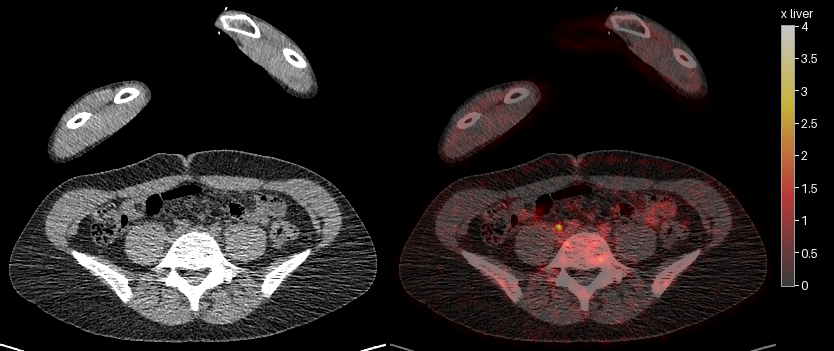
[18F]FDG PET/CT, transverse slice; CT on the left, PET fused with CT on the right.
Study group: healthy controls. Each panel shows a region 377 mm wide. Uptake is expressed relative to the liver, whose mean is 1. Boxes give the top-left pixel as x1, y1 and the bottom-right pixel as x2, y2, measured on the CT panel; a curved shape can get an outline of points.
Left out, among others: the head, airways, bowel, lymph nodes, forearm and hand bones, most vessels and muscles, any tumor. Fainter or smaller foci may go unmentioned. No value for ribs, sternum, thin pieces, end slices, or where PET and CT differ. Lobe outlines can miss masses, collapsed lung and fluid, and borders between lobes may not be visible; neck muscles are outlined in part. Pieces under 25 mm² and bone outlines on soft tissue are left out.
Lower abdomen, at the iliac crests.
[{"structure": "left common iliac artery", "location": "x1=211 y1=224 x2=221 y2=233"}, {"structure": "right common iliac artery", "location": "x1=176 y1=219 x2=189 y2=230"}, {"structure": "left iliac vein", "location": "x1=193 y1=225 x2=216 y2=236"}, {"structure": "right iliac vein", "location": "x1=168 y1=230 x2=181 y2=241"}, {"structure": "left deep back muscles", "location": "x1=202 y1=284 x2=258 y2=323", "uptake": "mean uptake 0.2 times the liver's"}, {"structure": "right deep back muscles", "location": "x1=134 y1=282 x2=189 y2=323", "uptake": "mean uptake 0.3 times the liver's"}, {"structure": "left psoas", "location": "x1=224 y1=225 x2=264 y2=259", "uptake": "mean uptake 0.2 times the liver's"}, {"structure": "right psoas", "location": "x1=125 y1=224 x2=167 y2=263", "uptake": "mean uptake 0.3 times the liver's"}, {"structure": "right iliacus", "location": "x1=102 y1=259 x2=116 y2=267"}, {"structure": "left ilium", "location": "outline 308,248 310,252 306,258 281,279 269,296 265,296 260,289 265,276", "uptake": "mean uptake 0.6 times the liver's"}, {"structure": "right ilium", "location": "outline 71,250 86,254 123,274 132,298 125,303 107,280 80,264", "uptake": "mean uptake 0.5 times the liver's"}, {"structure": "vertebra", "location": "x1=157 y1=233 x2=239 y2=309", "uptake": "mean uptake 1.0 times the liver's"}]